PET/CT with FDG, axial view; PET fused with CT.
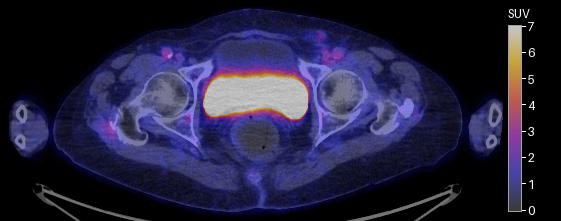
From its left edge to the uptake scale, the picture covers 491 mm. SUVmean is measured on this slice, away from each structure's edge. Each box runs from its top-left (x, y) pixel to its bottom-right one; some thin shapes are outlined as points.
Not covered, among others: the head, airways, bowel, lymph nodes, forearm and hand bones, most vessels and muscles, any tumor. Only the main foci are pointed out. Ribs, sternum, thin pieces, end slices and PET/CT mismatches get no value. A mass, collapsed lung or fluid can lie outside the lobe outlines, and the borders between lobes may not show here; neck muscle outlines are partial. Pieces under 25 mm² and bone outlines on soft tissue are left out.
Pelvic level.
On this slice:
- Urinary bladder: (206, 39) to (306, 110); peak over SUV 7, where the scale ends
- Left femoral artery: (332, 48) to (343, 58)
- Right femoral artery: (162, 48) to (172, 57)
- Left femoral vein: (322, 52) to (330, 61)
- Right femoral vein: (174, 53) to (184, 62)
- Left gluteus maximus: outline (367, 135) (386, 137) (389, 142) (380, 149) (348, 159) (305, 184) (290, 189) (280, 186) (278, 174) (282, 169); SUVmean about 0.8
- Right gluteus maximus: (118, 145) to (233, 189); SUVmean about 0.9
- Left iliopsoas: (339, 51) to (373, 68); SUVmean about 1.1
- Right iliopsoas: (130, 54) to (166, 69); SUVmean about 1.1
- Left ilium, acetabulum and superior pubic ramus: outline (299, 61) (331, 70) (320, 89) (333, 109) (342, 112) (358, 110) (351, 122) (316, 145) (313, 142) (319, 127) (319, 115) (311, 82) (301, 72); SUVmean about 1.2
- Right hip bone around the acetabulum: outline (208, 61) (211, 69) (196, 86) (192, 115) (197, 140) (194, 145) (162, 127) (156, 118) (175, 113) (186, 98) (190, 85) (176, 75) (177, 71); SUVmean about 1.3
- Left femur: (321, 69) to (408, 133); SUVmean about 0.5
- Right femur: (111, 71) to (188, 145); SUVmean about 0.5
On PET there is increased uptake at (203, 74) to (307, 118), in or next to the urinary bladder (peak over SUV 7, where the scale ends).